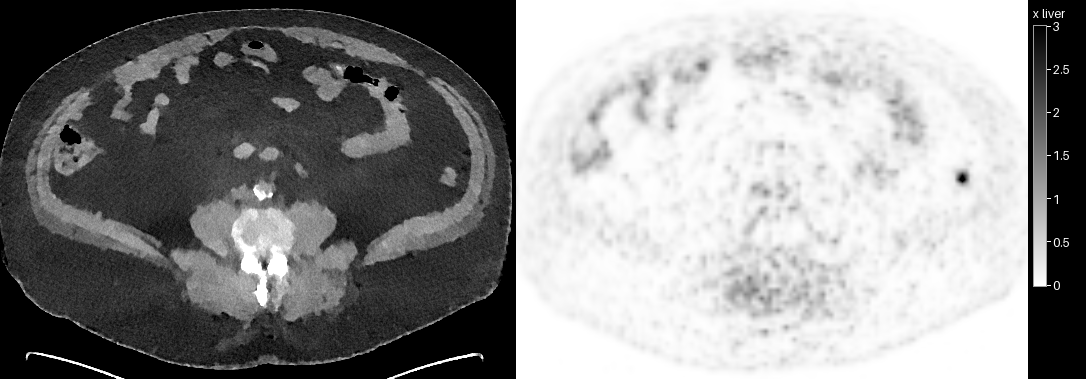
FDG PET/CT, axial view; CT on the left, PET in inverted gray scale on the right.
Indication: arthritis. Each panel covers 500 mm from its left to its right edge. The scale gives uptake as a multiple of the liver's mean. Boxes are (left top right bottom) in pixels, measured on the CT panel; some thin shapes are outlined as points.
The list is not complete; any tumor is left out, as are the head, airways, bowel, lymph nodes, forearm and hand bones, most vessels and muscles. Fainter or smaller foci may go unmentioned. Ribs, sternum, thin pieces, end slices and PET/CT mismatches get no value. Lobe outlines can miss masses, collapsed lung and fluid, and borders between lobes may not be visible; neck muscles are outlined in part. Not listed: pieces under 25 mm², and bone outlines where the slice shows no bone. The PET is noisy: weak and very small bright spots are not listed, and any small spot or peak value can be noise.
Abdomen.
| Structure | Location | Uptake |
|---|---|---|
| aorta | (261 186 267 193) | - |
| left common iliac artery | (266 187 274 195) | - |
| right common iliac artery | (254 186 262 194) | - |
| inferior vena cava | (236 186 246 196) | - |
| left deep back muscles | (271 267 340 317) | mean uptake 0.5 times the liver's |
| right deep back muscles | (189 269 254 315) | mean uptake 0.7 times the liver's |
| left psoas | (291 202 331 252) | mean uptake 0.2 times the liver's |
| right psoas | (195 202 234 252) | mean uptake 0.2 times the liver's |
| vertebrae (parts of two levels) | (239 254 254 270) and (275 255 287 268) and (269 260 283 276) and (245 261 260 273) and (256 277 266 303) | - |
There is also increased uptake at (442 173 449 182) (peak above 3 times the liver's mean, the top of the scale), outside the named organs.